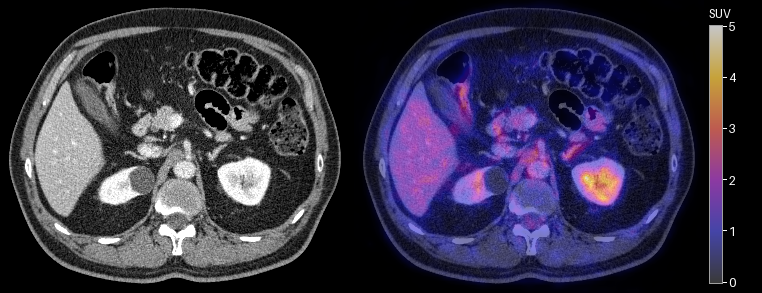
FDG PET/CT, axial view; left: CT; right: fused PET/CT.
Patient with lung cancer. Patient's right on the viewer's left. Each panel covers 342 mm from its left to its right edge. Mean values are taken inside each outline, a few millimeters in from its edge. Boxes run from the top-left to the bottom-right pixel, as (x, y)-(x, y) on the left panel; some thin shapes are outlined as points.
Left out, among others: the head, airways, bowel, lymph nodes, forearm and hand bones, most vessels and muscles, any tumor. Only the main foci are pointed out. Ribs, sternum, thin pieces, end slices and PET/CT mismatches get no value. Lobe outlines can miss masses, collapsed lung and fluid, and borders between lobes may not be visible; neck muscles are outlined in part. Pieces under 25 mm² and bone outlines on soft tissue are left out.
Abdomen.
On this slice:
Left adrenal gland: (208, 145)-(224, 160)
Right adrenal gland: (131, 153)-(145, 160)
Gallbladder: (74, 79)-(114, 130)
Left kidney: (217, 157)-(270, 204); SUVmean 2.8, above the liver
Right kidney: (98, 167)-(145, 204)
Liver: (35, 82)-(105, 217); SUVmean 1.8
Pancreas: (145, 105)-(174, 129) and (214, 131)-(231, 141); SUVmean 1.6, similar to the liver
Stomach: (143, 88)-(153, 98)
Aorta: (174, 161)-(194, 178); SUVmean 1.6, similar to the liver
Inferior vena cava: (138, 144)-(162, 156)
Portal and splenic vein: (171, 114)-(184, 127)
Left deep back muscles: (185, 234)-(259, 264); SUVmean 0.7
Right deep back muscles: (89, 234)-(170, 264); SUVmean 0.6
Vertebrae (parts of two levels): (155, 204)-(179, 213) and (158, 225)-(165, 233) and (188, 225)-(194, 235) and (162, 228)-(191, 253)
Right ribs: (26, 159)-(30, 176) and (55, 224)-(68, 233) and (98, 239)-(117, 243)
Left ribs: (317, 156)-(322, 170) and (292, 210)-(302, 223) and (240, 238)-(259, 241)
Increased uptake in or close to the left kidney lies at (230, 175)-(237, 184); peak SUV 4.9 in this picture.